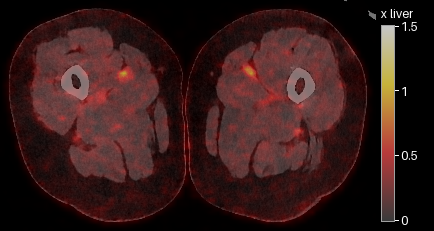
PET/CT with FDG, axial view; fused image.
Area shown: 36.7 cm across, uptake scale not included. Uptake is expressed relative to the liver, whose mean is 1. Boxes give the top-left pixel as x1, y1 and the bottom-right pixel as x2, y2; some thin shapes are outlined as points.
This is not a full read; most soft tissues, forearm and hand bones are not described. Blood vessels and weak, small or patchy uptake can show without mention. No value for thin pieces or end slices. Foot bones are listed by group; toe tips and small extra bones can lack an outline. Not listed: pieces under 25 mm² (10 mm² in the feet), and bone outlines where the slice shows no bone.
Thigh level.
Anatomy and uptake:
Left femur: x1=288 y1=67 x2=314 y2=103; mean uptake 0.1 times the liver's
Right femur: x1=60 y1=64 x2=89 y2=98; mean uptake 0.1 times the liver's